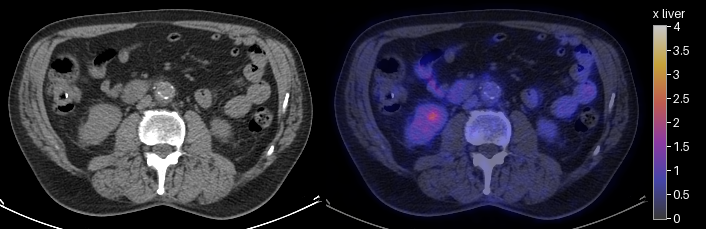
[18F]FDG PET/CT, transverse slice; CT on the left, PET fused with CT on the right.
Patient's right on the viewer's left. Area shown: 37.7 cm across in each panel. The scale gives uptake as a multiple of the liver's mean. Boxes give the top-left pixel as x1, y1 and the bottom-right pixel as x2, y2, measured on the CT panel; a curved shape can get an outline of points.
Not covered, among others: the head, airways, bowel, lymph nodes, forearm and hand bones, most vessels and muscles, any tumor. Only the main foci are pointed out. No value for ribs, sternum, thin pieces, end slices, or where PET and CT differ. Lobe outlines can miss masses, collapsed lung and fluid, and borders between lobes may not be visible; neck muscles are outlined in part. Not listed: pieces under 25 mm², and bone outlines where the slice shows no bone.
The slice passes through the abdomen.
Outlined structures:
- Left kidney: x1=211 y1=117 x2=231 y2=138
- Right kidney: x1=79 y1=104 x2=121 y2=144; mean uptake 1.2 times the liver's
- Aorta: x1=155 y1=82 x2=174 y2=101; mean uptake 0.8 times the liver's
- Inferior vena cava: x1=137 y1=95 x2=150 y2=108
- Left deep back muscles: x1=168 y1=162 x2=229 y2=201; mean uptake 0.3 times the liver's
- Right deep back muscles: x1=95 y1=163 x2=156 y2=200; mean uptake 0.3 times the liver's
- Left psoas: x1=186 y1=112 x2=210 y2=152; mean uptake 0.2 times the liver's
- Right psoas: x1=115 y1=116 x2=137 y2=152; mean uptake 0.3 times the liver's
- Vertebra: x1=140 y1=112 x2=184 y2=145 and outline 177,152 179,155 176,162 168,164 165,168 162,192 158,193 159,172 154,165 148,164 148,157 155,155 164,159; mean uptake 0.6 times the liver's